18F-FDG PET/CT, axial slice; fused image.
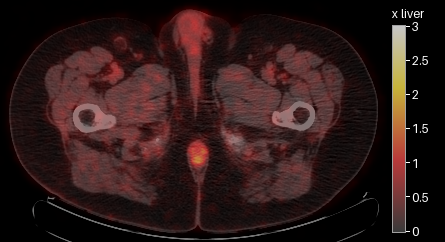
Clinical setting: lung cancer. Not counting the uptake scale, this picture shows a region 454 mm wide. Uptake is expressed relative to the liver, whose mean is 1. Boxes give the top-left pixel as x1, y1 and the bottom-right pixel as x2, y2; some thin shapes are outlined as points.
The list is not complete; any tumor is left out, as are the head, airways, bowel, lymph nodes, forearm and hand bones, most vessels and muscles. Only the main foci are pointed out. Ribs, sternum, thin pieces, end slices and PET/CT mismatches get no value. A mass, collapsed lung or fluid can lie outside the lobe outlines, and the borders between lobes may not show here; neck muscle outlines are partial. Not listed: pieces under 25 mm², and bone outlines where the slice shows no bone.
Pelvic level.
Left gluteus maximus, x1=245 y1=147 x2=312 y2=199, mean uptake 0.2 times the liver's. The right gluteus maximus is at x1=68 y1=143 x2=152 y2=201, mean uptake 0.3 times the liver's. Left ischium at x1=223 y1=131 x2=241 y2=150. Left femur, x1=273 y1=101 x2=314 y2=130, mean uptake 0.3 times the liver's. The right femur is at x1=72 y1=103 x2=115 y2=132, mean uptake 0.3 times the liver's.